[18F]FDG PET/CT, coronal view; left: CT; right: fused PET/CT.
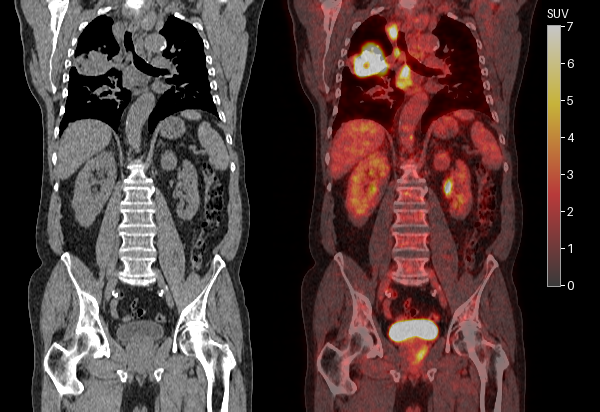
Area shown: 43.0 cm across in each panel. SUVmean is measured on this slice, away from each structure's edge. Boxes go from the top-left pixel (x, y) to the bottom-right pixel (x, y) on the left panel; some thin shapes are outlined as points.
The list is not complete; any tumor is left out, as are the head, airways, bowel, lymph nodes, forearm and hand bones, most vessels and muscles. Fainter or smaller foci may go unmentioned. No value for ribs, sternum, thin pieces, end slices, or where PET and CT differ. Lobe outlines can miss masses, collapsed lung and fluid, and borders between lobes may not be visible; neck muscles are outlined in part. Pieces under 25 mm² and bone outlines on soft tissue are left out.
The plane lies in the back part of the trunk.
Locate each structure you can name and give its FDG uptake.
Left adrenal gland at (157, 140) to (162, 145). Urinary bladder (117, 320) to (162, 340): peak above SUV 7, the top of the scale. Left kidney (176, 159) to (199, 218) and (160, 150) to (175, 169): SUVmean 2.2, below the liver. The right kidney is at (72, 150) to (116, 226), SUVmean 2.8, similar to the liver. Liver, (57, 120) to (111, 179), SUVmean 2.6. Left lower lobe (148, 77) to (217, 132): SUVmean 0.9, well below the liver. Right lower lobe (59, 71) to (130, 134): SUVmean 0.9, well below the liver. The left upper lobe is at (160, 17) to (206, 80), SUVmean 0.7, well below the liver. Right upper lobe, (75, 15) to (118, 55) and (70, 67) to (76, 72), SUVmean 0.6, well below the liver. Spleen, (197, 122) to (228, 169) and (180, 110) to (200, 121), SUVmean 2.1, below the liver. The stomach is at (159, 118) to (184, 139), SUVmean 2.2, below the liver. Aorta (125, 94) to (154, 151) and (145, 34) to (164, 50): SUVmean 2.0, below the liver. The left iliac vein is at outline (153, 268) (157, 268) (161, 273) (165, 287) (172, 298) (172, 306) (169, 306) (165, 301) (164, 290) (159, 286), SUVmean 1.7, below the liver. The right iliac vein is at (105, 273) to (116, 301), SUVmean 1.6, below the liver. Portal and splenic vein at (199, 150) to (205, 153) and (192, 146) to (194, 149). The pulmonary artery is at (152, 58) to (169, 68), SUVmean 2.1, below the liver. Left gluteus medius, (216, 270) to (238, 336), SUVmean 0.6. Right gluteus medius, (40, 260) to (69, 345), SUVmean 0.6. Left gluteus minimus, (207, 287) to (223, 338), SUVmean 0.6. The right gluteus minimus is at outline (72, 292) (75, 292) (79, 303) (79, 314) (75, 329) (69, 338) (62, 342) (57, 342) (68, 327), SUVmean 0.7. Left iliopsoas outline (157, 189) (170, 215) (180, 243) (183, 268) (182, 278) (187, 279) (190, 273) (203, 275) (207, 271) (209, 264) (211, 264) (211, 274) (208, 282) (194, 299) (181, 308) (174, 301) (170, 285) (160, 267) (157, 241) (158, 225) (155, 218) (157, 207) (155, 193): SUVmean 0.8. The right iliopsoas is at outline (115, 185) (119, 187) (120, 195) (116, 206) (118, 212) (116, 263) (112, 266) (111, 271) (103, 277) (100, 291) (96, 297) (82, 287) (72, 269) (72, 258) (79, 258) (96, 277) (101, 276) (101, 268) (96, 259) (96, 247) (98, 246) (99, 228) (101, 227) (107, 202), SUVmean 0.7. The left ilium and acetabulum are at outline (215, 255) (219, 255) (224, 265) (220, 268) (206, 294) (204, 307) (206, 327) (205, 329) (190, 329) (184, 334) (180, 334) (175, 341) (177, 347) (173, 351) (174, 331) (178, 325) (181, 311) (195, 299) (209, 282), SUVmean 1.2. Left inferior pubic (ischiopubic) ramus: (154, 367) to (162, 381). Right ilium and acetabulum outline (63, 253) (69, 255) (71, 269) (77, 282) (93, 296) (97, 303) (98, 321) (106, 337) (109, 350) (108, 357) (103, 355) (102, 357) (94, 357) (99, 347) (96, 339) (90, 334) (77, 334) (76, 332) (80, 314) (80, 300) (66, 269) (66, 264) (61, 259): SUVmean 1.2. Right inferior pubic (ischiopubic) ramus at (117, 369) to (126, 381). Sacrum at (122, 277) to (150, 286). Left femur (180, 326) to (234, 411): SUVmean 0.7. Right femur (44, 331) to (99, 396): SUVmean 0.6. Left humerus at (218, 0) to (227, 1). The right humerus is at (45, 0) to (61, 5). Right scapula outline (62, 0) (68, 0) (68, 3) (64, 11) (64, 14) (62, 17) (62, 20) (61, 21) (61, 23) (59, 24) (59, 29) (58, 30) (58, 33) (56, 36) (56, 42) (55, 43) (55, 48) (51, 56) (51, 59) (50, 60) (50, 78) (52, 81) (51, 83) (53, 84) (54, 86) (55, 86) (55, 91) (52, 91) (52, 84) (51, 83) (51, 81) (49, 80) (49, 71) (50, 70) (50, 66) (49, 65) (49, 62) (50, 61) (50, 58) (51, 57) (51, 52) (52, 51) (52, 32) (51, 31) (51, 11) (49, 10) (49, 7) (48, 6) (56, 6) (57, 4) (59, 4) (60, 2) (62, 1): SUVmean 1.3. Vertebrae (parts of 7 levels) (127, 0) to (142, 5) and (129, 6) to (139, 10) and (124, 165) to (151, 183) and (121, 187) to (153, 203) and (119, 210) to (154, 226) and (119, 232) to (155, 250) and (120, 257) to (154, 276): SUVmean 1.9. The right ribs are at (98, 7) to (109, 14) and (80, 22) to (85, 29) and (72, 37) to (75, 46) and (68, 49) to (72, 57) and (65, 60) to (69, 68) and (63, 73) to (67, 81) and (63, 88) to (67, 96) and (60, 107) to (64, 115) and (54, 127) to (58, 138) and (52, 152) to (55, 162) and (54, 184) to (57, 190). Left ribs: (175, 13) to (182, 20) and (193, 22) to (200, 29) and (203, 39) to (207, 48) and (206, 56) to (210, 63) and (209, 69) to (213, 76) and (210, 81) to (215, 89) and (212, 96) to (218, 104) and (219, 110) to (223, 121) and (226, 135) to (230, 143) and (231, 161) to (233, 171).
On PET there is increased uptake at (170, 180) to (178, 194), in or next to the left kidney (peak above SUV 7, the top of the scale). Increased uptake in or close to the right kidney lies at (81, 178) to (83, 181), (96, 170) to (98, 173) and (97, 185) to (101, 192); brightest of these: peak SUV 5.1 in this picture.
An area of increased uptake lies in the right lung field, in or next to the right upper lobe, covering (80, 43) to (116, 78); peak above SUV 7, the top of the scale. A focus of increased uptake lies in the chest, right of the midline, next to the right upper lobe, at (113, 24) to (124, 40); peak above SUV 7, the top of the scale. There is a focus of increased uptake in the chest, near the midline, next to the right lower lobe (peak above SUV 7, the top of the scale), at (123, 66) to (139, 89). Focal uptake in the chest, near the midline, at (121, 49) to (126, 57): peak SUV 6.2 in this picture.
Further areas of uptake in the abdomen or pelvis: (143, 348) to (152, 360); peak SUV 6.0 in this picture.